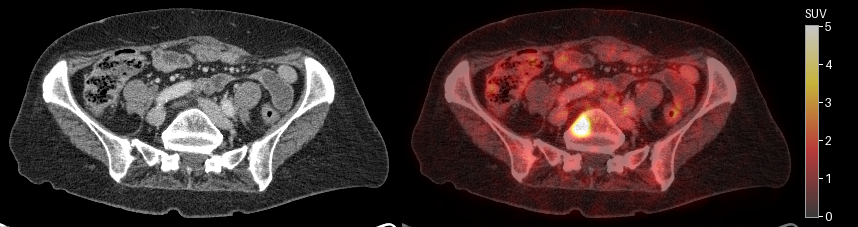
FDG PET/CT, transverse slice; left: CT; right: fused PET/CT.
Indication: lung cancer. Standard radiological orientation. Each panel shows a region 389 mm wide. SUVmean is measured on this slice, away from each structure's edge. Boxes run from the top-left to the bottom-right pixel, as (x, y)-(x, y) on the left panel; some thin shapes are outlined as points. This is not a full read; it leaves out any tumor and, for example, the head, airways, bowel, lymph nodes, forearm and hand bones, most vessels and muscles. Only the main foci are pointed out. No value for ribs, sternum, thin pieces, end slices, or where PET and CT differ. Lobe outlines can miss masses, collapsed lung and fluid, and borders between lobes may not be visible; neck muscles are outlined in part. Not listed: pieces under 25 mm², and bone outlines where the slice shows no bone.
The slice passes through the pelvis.
Left iliac artery: (222, 101)-(235, 116). Right iliac artery: (155, 81)-(192, 104). Left iliac vein (201, 99)-(234, 129): SUVmean 1.6. Right iliac vein: (147, 107)-(165, 124). The left deep back muscles are at (198, 176)-(246, 192), SUVmean 0.8. Right deep back muscles, (135, 170)-(185, 190), SUVmean 0.8. Left gluteus medius (275, 104)-(326, 166): SUVmean 0.8. Right gluteus medius outline (53, 105) (69, 111) (79, 124) (94, 134) (106, 154) (104, 163) (70, 140) (53, 118) (50, 110): SUVmean 0.8. The left psoas is at (233, 82)-(258, 115), SUVmean 1.0. The left iliacus is at (264, 113)-(289, 135). Right psoas, (122, 81)-(155, 113), SUVmean 0.9. Left ilium outline (304, 56) (312, 57) (326, 68) (334, 95) (331, 101) (316, 104) (299, 115) (280, 134) (271, 154) (271, 181) (265, 189) (259, 190) (249, 169) (253, 145) (285, 124) (303, 103) (307, 87): SUVmean 1.1. Right ilium outline (61, 59) (68, 65) (66, 76) (75, 104) (99, 127) (128, 142) (129, 155) (134, 158) (118, 183) (110, 175) (107, 150) (89, 125) (68, 107) (45, 101) (42, 89) (45, 74): SUVmean 1.1. Sacrum outline (162, 139) (171, 139) (182, 145) (218, 141) (211, 151) (213, 154) (244, 145) (248, 150) (231, 169) (222, 166) (220, 170) (206, 172) (208, 153) (166, 149) and (132, 139)-(178, 169): SUVmean 1.4. The vertebra is at (162, 110)-(221, 141), SUVmean 1.8 outside the focus.
Focal uptake in the spine, at (171, 116)-(186, 134): peak above SUV 5, the top of the scale.